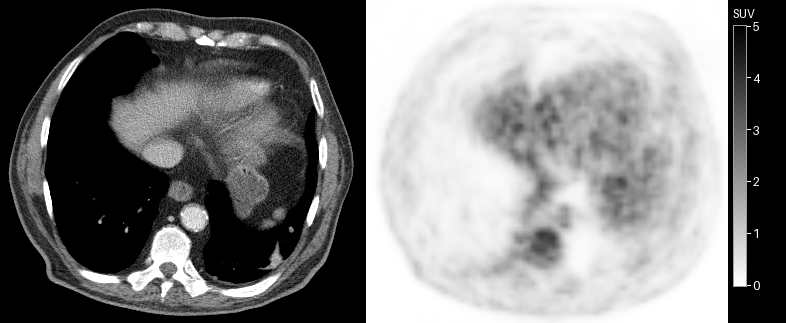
FDG PET/CT, transverse slice; CT on the left, PET in inverted gray scale on the right.
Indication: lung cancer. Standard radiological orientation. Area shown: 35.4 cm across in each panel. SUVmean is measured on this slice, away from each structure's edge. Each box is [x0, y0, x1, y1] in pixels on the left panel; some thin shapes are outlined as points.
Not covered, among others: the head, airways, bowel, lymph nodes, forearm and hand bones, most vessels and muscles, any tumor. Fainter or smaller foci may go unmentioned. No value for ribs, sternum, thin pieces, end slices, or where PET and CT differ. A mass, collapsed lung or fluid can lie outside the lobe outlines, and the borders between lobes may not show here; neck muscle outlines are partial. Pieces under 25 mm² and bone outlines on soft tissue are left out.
Level of the lung bases and upper abdomen.
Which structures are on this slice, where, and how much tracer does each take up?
Anatomy and uptake:
- Liver: [113, 88, 195, 146]; SUVmean about 2.5
- Left lower lobe: [204, 160, 316, 284]; SUVmean about 0.6
- Right lower lobe: [45, 122, 167, 272]; SUVmean about 0.3
- Right middle lobe: [48, 33, 156, 149]; SUVmean about 0.4
- Left upper lobe: [305, 110, 318, 161]
- Spleen: [274, 210, 283, 216]
- Stomach: [230, 156, 267, 215]; SUVmean about 2.8
- Myocardium: [237, 103, 280, 152]
- Right ventricle: [205, 77, 269, 115]
- Aorta: [180, 205, 206, 230]; SUVmean about 1.7
- Inferior vena cava: [142, 140, 183, 167]; SUVmean about 2.2
- Left deep back muscles: [168, 287, 215, 306]; SUVmean about 0.6
- Right deep back muscles: [120, 284, 159, 301]; SUVmean about 0.7
- Sternum: [197, 35, 216, 45]
- Vertebrae (parts of two levels): [133, 228, 198, 295] and [162, 282, 172, 295]; SUVmean about 2.5
- Right ribs: [59, 57, 79, 90] and [40, 119, 49, 147] and [43, 182, 52, 218] and [80, 271, 119, 283] and [127, 272, 138, 282]
- Left ribs: [311, 80, 323, 116] and [319, 139, 326, 167] and [307, 197, 318, 226] and [185, 260, 216, 292] and outline 274,276 272,283 266,289 253,295 225,295 218,290 252,287